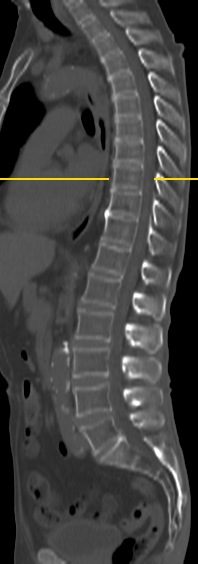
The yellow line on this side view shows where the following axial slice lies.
Level: T9.
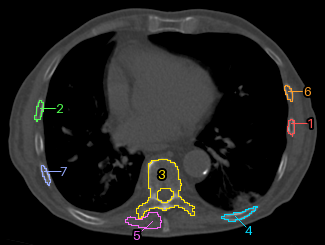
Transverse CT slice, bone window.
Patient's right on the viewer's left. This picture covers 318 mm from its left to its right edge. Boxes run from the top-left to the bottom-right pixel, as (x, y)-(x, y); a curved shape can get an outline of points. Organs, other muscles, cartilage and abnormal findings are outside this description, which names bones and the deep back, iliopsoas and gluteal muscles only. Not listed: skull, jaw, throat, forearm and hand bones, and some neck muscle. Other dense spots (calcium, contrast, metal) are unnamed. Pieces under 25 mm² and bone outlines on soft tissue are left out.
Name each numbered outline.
1: left rib 7
2: right rib 6
3: T9
4: left rib 9
5: right paraspinal muscles
6: left rib 6
7: right rib 8
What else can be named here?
Part of T8: (164, 219)-(167, 230)
Left rib 5: (265, 48)-(281, 65)
Left rib 8: (278, 154)-(286, 181)
Right rib 5: (44, 59)-(58, 81)
Right rib 7: (36, 134)-(43, 154)
Right rib 9: (68, 208)-(106, 224)
Sternum: (150, 17)-(186, 31)
Left paraspinal muscles: (170, 211)-(209, 227)